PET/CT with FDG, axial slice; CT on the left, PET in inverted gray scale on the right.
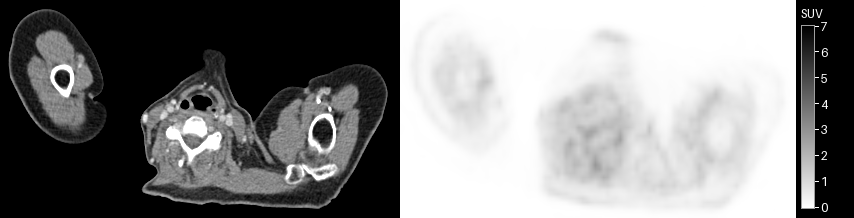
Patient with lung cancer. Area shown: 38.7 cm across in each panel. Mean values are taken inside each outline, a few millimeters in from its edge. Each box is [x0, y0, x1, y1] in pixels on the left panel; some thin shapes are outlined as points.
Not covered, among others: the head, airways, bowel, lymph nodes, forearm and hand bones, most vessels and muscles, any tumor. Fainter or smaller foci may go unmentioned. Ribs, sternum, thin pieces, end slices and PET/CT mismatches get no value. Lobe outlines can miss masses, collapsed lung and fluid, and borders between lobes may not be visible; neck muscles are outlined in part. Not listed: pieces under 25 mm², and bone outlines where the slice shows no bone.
Level of the middle cervical spine.
Left clavicle at [286, 165, 304, 181]. The left humerus is at [309, 109, 335, 154], SUVmean 0.5. Right humerus [50, 63, 73, 96]: SUVmean 0.6. Left scapula, [304, 157, 335, 179], SUVmean 0.8. The cervical vertebrae (parts of two levels) are at [185, 116, 204, 133] and outline 170,127 178,131 183,143 190,150 199,147 214,133 221,134 221,138 218,147 215,149 205,147 190,159 180,140 167,135.